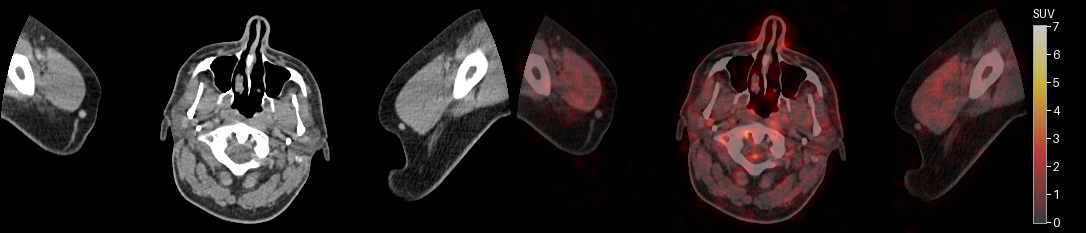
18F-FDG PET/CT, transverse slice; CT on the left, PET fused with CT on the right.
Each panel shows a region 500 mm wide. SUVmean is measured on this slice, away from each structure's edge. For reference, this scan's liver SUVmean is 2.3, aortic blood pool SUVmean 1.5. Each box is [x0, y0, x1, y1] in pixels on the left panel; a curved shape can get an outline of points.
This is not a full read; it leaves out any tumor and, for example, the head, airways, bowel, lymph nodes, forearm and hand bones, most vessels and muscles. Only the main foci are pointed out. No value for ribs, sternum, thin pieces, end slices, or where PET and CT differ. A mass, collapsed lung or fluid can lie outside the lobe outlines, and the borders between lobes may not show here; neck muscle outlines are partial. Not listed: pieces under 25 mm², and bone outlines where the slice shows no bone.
Level of the upper cervical spine.
Left humerus [453, 50, 487, 99]: SUVmean about 0.8. The right humerus is at [8, 54, 34, 95], SUVmean about 0.6. Cervical vertebrae (parts of two levels), outline 235,125 248,126 268,137 265,156 257,154 258,141 248,131 234,130 223,137 225,147 222,153 235,165 257,163 256,167 240,174 235,174 218,160 211,146 200,139 200,135 210,134 215,129 and [237, 131, 247, 142], SUVmean about 0.9.